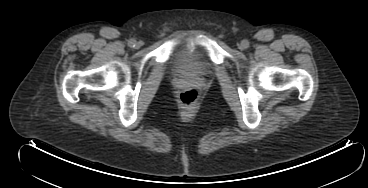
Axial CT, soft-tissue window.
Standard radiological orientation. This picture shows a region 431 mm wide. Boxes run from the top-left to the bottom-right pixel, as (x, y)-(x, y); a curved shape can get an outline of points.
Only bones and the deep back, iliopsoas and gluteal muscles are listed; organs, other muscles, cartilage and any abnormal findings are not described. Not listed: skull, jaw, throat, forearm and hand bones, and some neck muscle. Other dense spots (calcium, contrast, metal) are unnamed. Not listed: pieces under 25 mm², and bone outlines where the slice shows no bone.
Pelvis.
On this slice:
- Left ischium: (238, 87)-(261, 128)
- Left pubis: (194, 36)-(227, 63)
- Right ischium: (117, 82)-(140, 126)
- Right superior pubic ramus: outline (171, 40) (174, 40) (174, 44) (166, 60) (160, 62) (150, 57) (144, 61) (140, 70) (139, 66) (149, 53)
- Left femur: (258, 65)-(312, 99) and (249, 69)-(255, 84)
- Right femur: (62, 61)-(129, 102)
- Left gluteus maximus: outline (298, 104) (307, 105) (305, 114) (267, 136) (227, 145) (208, 153) (201, 151) (201, 141) (208, 134) (224, 131) (253, 132) (274, 113)
- Right gluteus maximus: outline (79, 104) (101, 110) (124, 129) (158, 133) (168, 140) (169, 146) (165, 151) (155, 151) (85, 127) (75, 122) (67, 110) (67, 106)
- Left iliopsoas muscle: (255, 45)-(282, 63)
- Right iliopsoas muscle: (97, 41)-(124, 58)